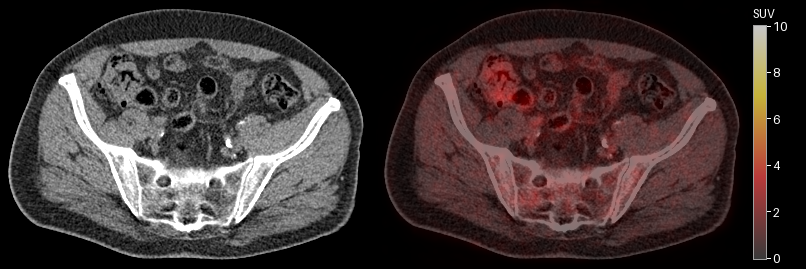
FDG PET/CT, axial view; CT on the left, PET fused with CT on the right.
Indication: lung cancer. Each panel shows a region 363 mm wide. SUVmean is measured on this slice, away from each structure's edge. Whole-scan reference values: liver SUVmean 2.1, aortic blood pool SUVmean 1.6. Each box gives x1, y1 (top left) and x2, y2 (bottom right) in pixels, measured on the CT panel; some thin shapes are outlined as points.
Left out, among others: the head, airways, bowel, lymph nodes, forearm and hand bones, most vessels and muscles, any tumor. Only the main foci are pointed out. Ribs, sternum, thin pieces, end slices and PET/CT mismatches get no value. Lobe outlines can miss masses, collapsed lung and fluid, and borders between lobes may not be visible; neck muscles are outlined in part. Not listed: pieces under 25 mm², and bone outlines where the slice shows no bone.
Pelvis.
Left iliac artery: x1=237 y1=118 x2=249 y2=129. Right iliac artery: x1=154 y1=116 x2=164 y2=124. Left iliac vein at x1=230 y1=138 x2=243 y2=150. Right iliac vein at x1=148 y1=124 x2=158 y2=135. Left deep back muscles at x1=204 y1=230 x2=215 y2=238. Right deep back muscles at x1=154 y1=224 x2=178 y2=235. Left gluteus maximus, x1=237 y1=185 x2=335 y2=240, SUVmean 0.7. The right gluteus maximus is at x1=39 y1=167 x2=135 y2=232, SUVmean 0.8. Left gluteus medius outline 341,122 347,128 347,141 343,160 337,169 286,197 265,201 267,188 291,165 315,153: SUVmean 1.0. The right gluteus medius is at x1=39 y1=101 x2=113 y2=187, SUVmean 1.0. Left gluteus minimus, outline 330,113 337,114 338,124 326,141 298,163 284,166 288,159 313,141, SUVmean 1.0. The right gluteus minimus is at outline 60,91 66,94 79,129 101,157 82,149 68,132 60,115 57,98, SUVmean 1.0. The left iliopsoas is at x1=239 y1=101 x2=323 y2=155, SUVmean 1.0. Right iliopsoas x1=84 y1=94 x2=149 y2=146: SUVmean 0.9. The left ilium is at outline 330,98 340,102 338,109 327,114 315,137 304,149 273,168 252,207 236,221 237,204 251,169 251,159 276,153 297,141, SUVmean 1.2. Right ilium, outline 71,73 90,126 105,141 132,150 129,161 138,196 135,212 120,194 107,156 80,127 70,94 59,83 60,78, SUVmean 1.2. The sacrum is at x1=130 y1=154 x2=250 y2=230, SUVmean 1.4.